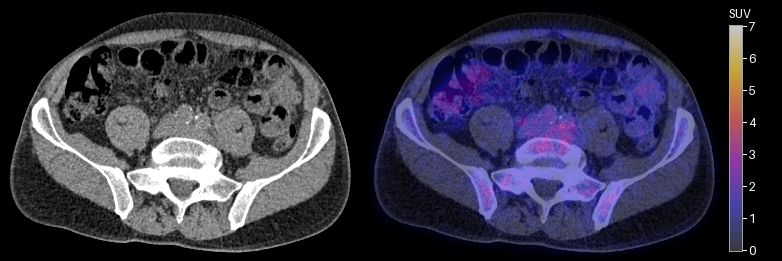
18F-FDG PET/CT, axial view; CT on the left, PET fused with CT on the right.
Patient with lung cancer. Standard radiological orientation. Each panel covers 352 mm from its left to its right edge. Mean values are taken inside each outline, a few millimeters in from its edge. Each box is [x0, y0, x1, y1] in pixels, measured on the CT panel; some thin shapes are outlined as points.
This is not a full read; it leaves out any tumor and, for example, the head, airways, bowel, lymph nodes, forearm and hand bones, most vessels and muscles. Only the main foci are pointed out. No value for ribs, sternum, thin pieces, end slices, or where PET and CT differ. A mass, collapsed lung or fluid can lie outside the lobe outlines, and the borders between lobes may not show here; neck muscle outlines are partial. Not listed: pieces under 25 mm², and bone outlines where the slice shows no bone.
Pelvis.
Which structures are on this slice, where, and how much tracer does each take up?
Left common iliac artery, [194, 112, 210, 130], SUVmean 2.0. The right common iliac artery is at [174, 106, 193, 123], SUVmean 1.9. Left iliac vein [174, 123, 212, 140]: SUVmean 2.1. Right common iliac vein [153, 118, 176, 139]: SUVmean 1.8. The left deep back muscles are at [185, 206, 225, 237], SUVmean 0.6. Right deep back muscles [133, 198, 173, 231]: SUVmean 0.6. The left gluteus medius is at outline 330,140 333,143 332,165 318,190 284,210 253,219 251,208 266,187 306,166, SUVmean 0.5. The right gluteus medius is at [33, 135, 112, 205], SUVmean 0.5. The left psoas is at [214, 109, 252, 153], SUVmean 0.8. Left iliacus, outline 305,120 309,120 309,136 296,159 278,170 255,177 245,176 243,169 246,164 256,158 289,151, SUVmean 0.6. The right psoas is at [106, 107, 147, 150], SUVmean 0.8. Right iliacus, outline 59,123 71,134 82,135 99,146 107,147 119,162 103,162 89,156 60,134, SUVmean 0.6. Left ilium outline 314,107 329,117 329,137 324,145 306,162 263,185 253,197 241,227 231,230 228,215 243,186 248,181 278,174 303,153 310,137: SUVmean 1.6. Right ilium outline 43,97 47,98 56,133 66,143 103,166 118,167 124,175 132,198 132,208 124,219 116,213 113,191 96,167 37,131 33,107: SUVmean 1.5. Sacrum [126, 163, 241, 219]: SUVmean 1.6. Vertebra [153, 138, 219, 162]: SUVmean 2.1.